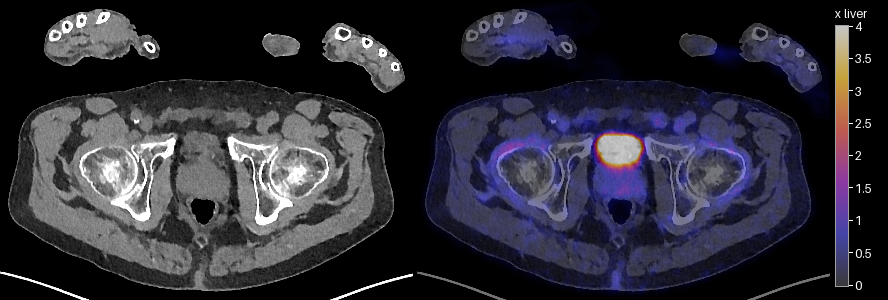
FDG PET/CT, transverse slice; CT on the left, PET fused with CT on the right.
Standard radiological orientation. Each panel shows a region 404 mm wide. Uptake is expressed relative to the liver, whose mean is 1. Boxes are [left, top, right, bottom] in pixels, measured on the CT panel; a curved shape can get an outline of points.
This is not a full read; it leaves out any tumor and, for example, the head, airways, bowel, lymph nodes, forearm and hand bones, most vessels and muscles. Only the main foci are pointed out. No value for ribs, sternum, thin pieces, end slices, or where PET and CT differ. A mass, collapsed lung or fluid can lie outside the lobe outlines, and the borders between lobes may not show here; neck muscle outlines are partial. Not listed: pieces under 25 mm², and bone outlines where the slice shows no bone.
Pelvis.
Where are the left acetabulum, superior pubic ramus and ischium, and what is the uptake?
Outline 223,135 232,135 236,140 255,146 277,147 274,157 261,167 261,179 286,193 292,203 281,209 269,225 259,226 255,220 252,164 245,159 241,162 230,159 223,144 213,137; mean uptake 0.3 times the liver's.
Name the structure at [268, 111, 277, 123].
Left external iliac or femoral artery.
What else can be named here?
Right acetabulum, superior pubic ramus and ischium: outline 175,135 179,135 180,142 174,154 152,164 149,217 145,222 138,222 110,202 113,196 144,177 143,164 133,159 130,147 160,143; mean uptake 0.2 times the liver's
Right external iliac or femoral vein: [140, 116, 151, 130]
Urinary bladder: [198, 146, 214, 160]
Left femur: [270, 146, 331, 198]; mean uptake 0.2 times the liver's
Right iliopsoas: [97, 114, 128, 138]; mean uptake 0.3 times the liver's
Left gluteus maximus: outline 363,190 370,193 371,206 358,223 265,266 224,272 215,269 218,250 244,247 295,228 318,224 347,207; mean uptake 0.2 times the liver's
Right gluteus minimus: [60, 145, 76, 186]
Right gluteus medius: [35, 134, 65, 193]; mean uptake 0.3 times the liver's
Right external iliac or femoral artery: [131, 110, 141, 123]
Left gluteus medius: [337, 162, 359, 204]; mean uptake 0.2 times the liver's
Left iliopsoas: [283, 114, 311, 140]; mean uptake 0.4 times the liver's
Right gluteus maximus: outline 40,190 69,207 110,222 126,233 179,248 184,251 185,266 179,272 146,266 48,223 38,217 34,209 35,194; mean uptake 0.3 times the liver's
Left external iliac or femoral vein: [257, 118, 270, 133]
Right femur: [77, 147, 137, 198]; mean uptake 0.2 times the liver's
Increased uptake in or close to the urinary bladder lies at [178, 133, 226, 168]; peak over 4 x liver, where the scale ends. The bladder's uptake reaches beyond its CT outline.